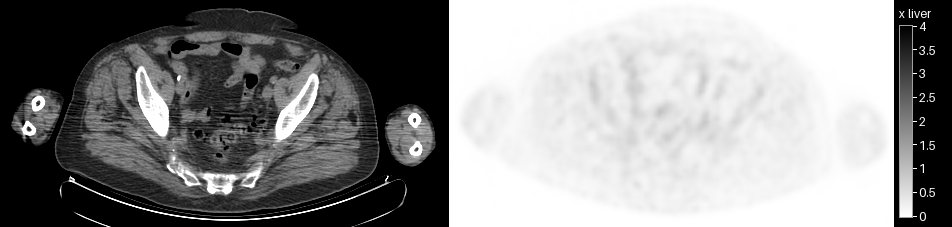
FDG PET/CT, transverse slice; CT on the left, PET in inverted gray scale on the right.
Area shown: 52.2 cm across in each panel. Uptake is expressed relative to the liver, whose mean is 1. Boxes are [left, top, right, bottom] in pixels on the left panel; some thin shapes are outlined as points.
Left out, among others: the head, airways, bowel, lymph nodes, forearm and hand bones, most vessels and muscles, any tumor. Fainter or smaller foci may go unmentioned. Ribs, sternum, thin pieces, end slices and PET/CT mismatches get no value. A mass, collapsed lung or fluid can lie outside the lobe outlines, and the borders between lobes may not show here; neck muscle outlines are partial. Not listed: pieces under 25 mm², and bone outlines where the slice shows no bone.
Pelvic level.
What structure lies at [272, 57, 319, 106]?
Left iliopsoas, mean uptake 0.2 times the liver's.
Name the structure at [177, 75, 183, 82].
Right iliac artery.
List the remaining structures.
Sacrum: [202, 173, 238, 193] and [176, 167, 199, 185] and [241, 168, 260, 187]; mean uptake 0.3 times the liver's
Left gluteus maximus: [257, 143, 356, 194]; mean uptake 0.2 times the liver's
Left ilium: [275, 74, 318, 141]; mean uptake 0.5 times the liver's
Right gluteus medius: outline 103,68 110,73 113,98 118,110 130,127 148,143 143,143 121,130 98,130 90,125 86,110 88,87 93,76; mean uptake 0.3 times the liver's
Left iliac vein: [262, 85, 271, 100]
Left gluteus minimus: outline 330,74 336,77 336,81 327,107 308,126 301,129 300,123 319,98 323,79; mean uptake 0.3 times the liver's
Left gluteus medius: [293, 79, 353, 149]; mean uptake 0.3 times the liver's
Right ilium: [136, 67, 168, 136]; mean uptake 0.5 times the liver's
Right gluteus maximus: outline 95,130 135,145 178,177 183,188 174,192 94,155 87,148 85,138; mean uptake 0.3 times the liver's
Right iliopsoas: [132, 51, 173, 101]; mean uptake 0.3 times the liver's
Right iliac vein: [176, 83, 184, 94]
Right gluteus minimus: outline 119,64 128,69 131,92 147,121 147,127 130,116 119,98 115,78; mean uptake 0.3 times the liver's
Left iliac artery: [270, 76, 276, 83]